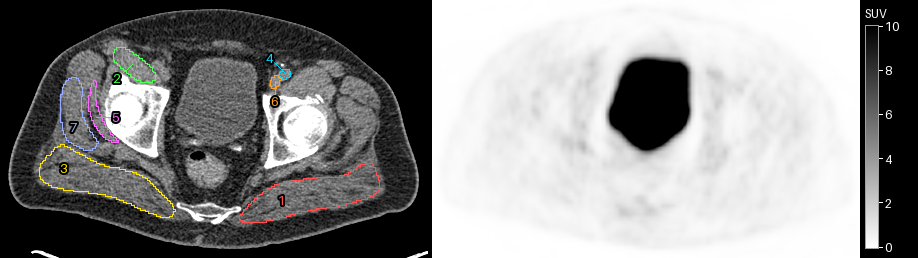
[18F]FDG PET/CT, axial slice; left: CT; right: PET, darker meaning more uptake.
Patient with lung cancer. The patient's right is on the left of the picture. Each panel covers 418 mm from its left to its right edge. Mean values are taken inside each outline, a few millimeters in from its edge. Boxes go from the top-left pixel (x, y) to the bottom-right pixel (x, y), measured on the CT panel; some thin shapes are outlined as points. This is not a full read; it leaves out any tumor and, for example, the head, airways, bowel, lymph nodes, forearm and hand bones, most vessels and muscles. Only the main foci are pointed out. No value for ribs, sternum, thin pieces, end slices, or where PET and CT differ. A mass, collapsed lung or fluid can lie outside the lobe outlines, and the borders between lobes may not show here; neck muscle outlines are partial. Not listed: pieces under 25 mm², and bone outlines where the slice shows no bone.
The slice passes through the pelvis.
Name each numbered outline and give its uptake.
1: left gluteus maximus, SUVmean about 0.7
2: right iliopsoas, SUVmean about 0.9
3: right gluteus maximus, SUVmean about 0.6
4: left external iliac or femoral artery
5: right gluteus minimus
6: left external iliac or femoral vein
7: right gluteus medius, SUVmean about 0.8
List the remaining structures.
Urinary bladder: (176, 58) to (256, 144); peak over SUV 10, where the scale ends
Right external iliac or femoral artery: (151, 60) to (161, 70)
Right external iliac or femoral vein: (159, 67) to (170, 80)
Left gluteus medius: (328, 117) to (369, 170); SUVmean about 1.0
Left gluteus minimus: outline (342, 101) (349, 104) (349, 122) (343, 136) (325, 151) (339, 122); SUVmean about 0.8
Left iliopsoas: (282, 67) to (330, 96); SUVmean about 0.9
Left hip bone around the acetabulum: (262, 95) to (316, 168); SUVmean about 1.2
Right ilium and acetabulum: (108, 75) to (169, 156); SUVmean about 1.2
Sacrum: (177, 203) to (239, 223); SUVmean about 1.5
Left femur: (284, 106) to (327, 148); SUVmean about 0.5
Right femur: (110, 96) to (140, 124); SUVmean about 0.4